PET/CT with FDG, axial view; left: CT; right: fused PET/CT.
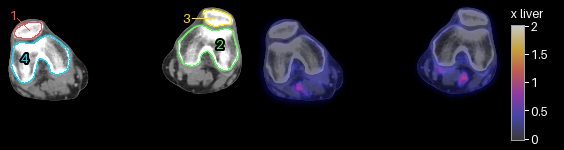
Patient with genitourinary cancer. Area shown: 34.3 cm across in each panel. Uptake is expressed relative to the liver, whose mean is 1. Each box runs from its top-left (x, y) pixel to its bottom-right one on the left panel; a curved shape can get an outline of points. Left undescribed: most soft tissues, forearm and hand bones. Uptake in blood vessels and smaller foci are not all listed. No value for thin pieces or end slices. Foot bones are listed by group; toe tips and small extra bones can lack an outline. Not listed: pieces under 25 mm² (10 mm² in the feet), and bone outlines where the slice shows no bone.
Knee region.
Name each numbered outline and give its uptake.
1: right kneecap, about 0.1 x liver
2: left femur, about 0.1 x liver
3: left kneecap, about 0.1 x liver
4: right femur, about 0.1 x liver